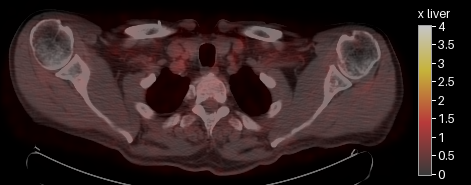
PET/CT with FDG, axial view; fused image.
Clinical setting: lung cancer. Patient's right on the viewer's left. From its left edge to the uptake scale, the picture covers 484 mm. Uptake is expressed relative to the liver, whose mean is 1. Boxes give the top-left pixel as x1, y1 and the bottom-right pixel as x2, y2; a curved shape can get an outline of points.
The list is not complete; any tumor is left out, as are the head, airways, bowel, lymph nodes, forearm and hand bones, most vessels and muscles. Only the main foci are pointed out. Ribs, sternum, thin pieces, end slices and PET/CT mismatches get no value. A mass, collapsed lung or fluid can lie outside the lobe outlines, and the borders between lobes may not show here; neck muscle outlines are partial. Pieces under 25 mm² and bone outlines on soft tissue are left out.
The slice passes through the thoracic inlet.
Upper lobe of the left lung x1=231 y1=68 x2=270 y2=115: about 0.2 x liver. The upper lobe of the right lung is at x1=148 y1=70 x2=187 y2=112, about 0.3 x liver. Left lobe of the thyroid at x1=206 y1=39 x2=229 y2=56. The right lobe of the thyroid is at x1=184 y1=39 x2=205 y2=58. Left paraspinal muscles x1=214 y1=120 x2=239 y2=144: about 0.3 x liver. The right paraspinal muscles are at x1=176 y1=120 x2=204 y2=145, about 0.3 x liver. Left clavicle x1=246 y1=27 x2=280 y2=40: about 0.2 x liver. Right clavicle x1=127 y1=23 x2=168 y2=38: about 0.2 x liver. Left humerus x1=336 y1=31 x2=380 y2=79: about 0.1 x liver. Right humerus x1=30 y1=19 x2=73 y2=70: about 0.1 x liver. The left scapula is at outline 332,65 350,80 350,85 335,93 308,125 273,146 274,140 308,121 320,107 324,97 324,81, about 0.2 x liver. Right scapula, outline 75,54 89,70 86,91 90,102 111,122 124,128 131,137 129,142 86,103 69,80 56,75 56,71, about 0.2 x liver. Vertebrae (parts of three levels) x1=207 y1=74 x2=212 y2=77 and x1=196 y1=79 x2=225 y2=102 and outline 197,106 207,115 225,109 228,112 215,122 211,133 208,134 202,118 193,111 193,108 and x1=180 y1=116 x2=192 y2=126 and x1=230 y1=118 x2=241 y2=129: about 0.4 x liver. Right ribs: x1=140 y1=74 x2=154 y2=87 and x1=184 y1=85 x2=194 y2=101 and x1=136 y1=103 x2=152 y2=118 and x1=164 y1=114 x2=181 y2=126. The left ribs are at x1=260 y1=74 x2=275 y2=87 and x1=268 y1=101 x2=280 y2=117 and x1=236 y1=112 x2=260 y2=130.